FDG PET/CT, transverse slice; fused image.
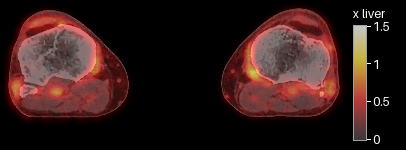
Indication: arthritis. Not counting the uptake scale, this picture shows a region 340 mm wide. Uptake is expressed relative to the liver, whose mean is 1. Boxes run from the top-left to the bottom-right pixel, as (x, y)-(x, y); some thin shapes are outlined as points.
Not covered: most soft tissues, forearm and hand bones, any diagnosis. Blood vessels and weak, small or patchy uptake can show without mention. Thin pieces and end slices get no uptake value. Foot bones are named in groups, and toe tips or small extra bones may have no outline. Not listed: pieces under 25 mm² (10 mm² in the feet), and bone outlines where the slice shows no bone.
At or near the knees.
| Structure | Location | Uptake |
|---|---|---|
| left fibula | (315, 87)-(327, 97) | - |
| right fibula | (17, 81)-(38, 95) | - |
| left tibia | (251, 24)-(330, 88) | mean uptake 0.1 times the liver's |
| right tibia | (17, 24)-(95, 85) | mean uptake 0.1 times the liver's |
Focal uptake in the left knee region, next to the left tibia, at (248, 67)-(258, 79): peak uptake 1.3 times the liver's mean. A blood vessel, other physiologic uptake, inflammation or a lesion can look like this.